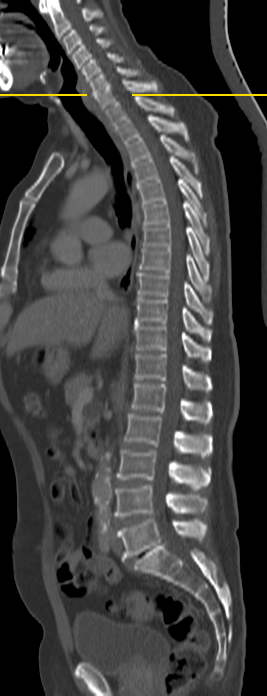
Sagittal CT along the spine; the yellow line, broken over the vertebra, marks the level of the next picture.
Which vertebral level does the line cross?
The line crosses the C7 vertebral body.
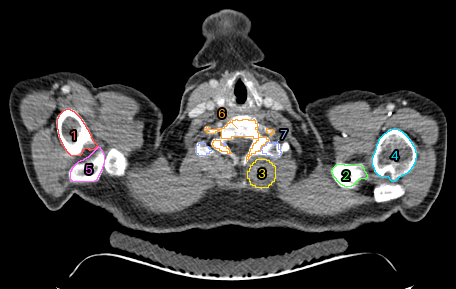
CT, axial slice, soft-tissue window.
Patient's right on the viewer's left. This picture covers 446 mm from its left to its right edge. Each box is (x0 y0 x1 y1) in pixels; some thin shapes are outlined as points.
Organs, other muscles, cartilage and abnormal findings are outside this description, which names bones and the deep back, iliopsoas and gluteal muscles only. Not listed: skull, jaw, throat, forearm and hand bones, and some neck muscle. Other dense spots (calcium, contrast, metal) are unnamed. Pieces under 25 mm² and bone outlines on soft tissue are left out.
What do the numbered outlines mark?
1: right humerus
2: left clavicle
3: left deep back muscles (part)
4: left humerus
5: right scapula
6: C7 vertebra
7: T1 vertebra
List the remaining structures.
Part of C6: (236 117 248 119)
Left 1st rib: (281 144 288 150)
Right clavicle: (105 150 127 174)
Left scapula: (375 180 402 201)
Right deep back muscles (part): (201 156 232 182)